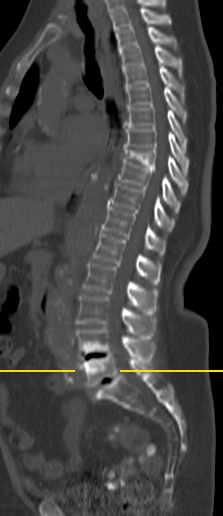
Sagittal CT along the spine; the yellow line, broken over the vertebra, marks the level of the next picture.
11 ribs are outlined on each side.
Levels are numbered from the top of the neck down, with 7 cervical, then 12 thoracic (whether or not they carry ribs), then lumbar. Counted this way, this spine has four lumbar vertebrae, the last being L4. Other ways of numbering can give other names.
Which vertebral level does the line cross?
Level: L4.
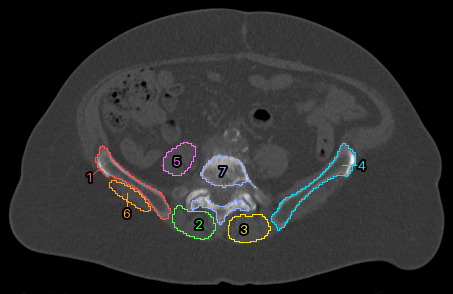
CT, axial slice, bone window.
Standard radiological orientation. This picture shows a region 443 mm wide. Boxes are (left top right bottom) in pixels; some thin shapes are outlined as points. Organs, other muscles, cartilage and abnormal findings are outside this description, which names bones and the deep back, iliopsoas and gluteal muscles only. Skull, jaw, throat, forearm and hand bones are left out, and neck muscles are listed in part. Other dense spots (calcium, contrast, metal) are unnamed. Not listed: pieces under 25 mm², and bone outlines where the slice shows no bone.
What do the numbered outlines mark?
1: right ilium
2: right deep back muscles
3: left deep back muscles
4: left ilium
5: right psoas
6: right gluteus medius
7: L4 vertebra
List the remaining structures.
Sacrum: (172 188 196 196) and (254 192 267 202)
Left gluteus medius: (294 177 344 218)
Left psoas: (256 145 285 176)